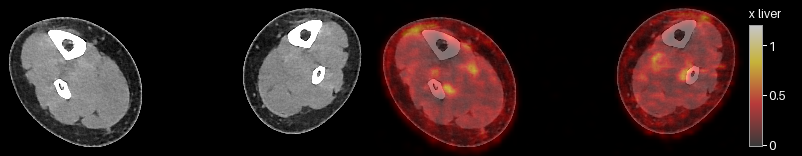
18F-FDG PET/CT, axial view; CT on the left, PET fused with CT on the right.
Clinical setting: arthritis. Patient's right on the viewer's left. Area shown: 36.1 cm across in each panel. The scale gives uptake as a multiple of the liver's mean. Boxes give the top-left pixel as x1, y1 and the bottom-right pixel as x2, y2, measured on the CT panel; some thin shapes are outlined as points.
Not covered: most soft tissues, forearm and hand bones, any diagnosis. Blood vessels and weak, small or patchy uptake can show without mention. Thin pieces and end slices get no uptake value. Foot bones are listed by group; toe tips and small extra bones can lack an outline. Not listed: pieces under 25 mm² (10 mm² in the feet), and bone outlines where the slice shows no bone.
Lower legs.
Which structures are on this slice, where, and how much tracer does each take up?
The left fibula is at x1=312 y1=65 x2=325 y2=84. Right fibula at x1=54 y1=79 x2=70 y2=99. The left tibia is at x1=288 y1=19 x2=322 y2=49, about 0.1 x liver. Right tibia x1=48 y1=28 x2=86 y2=59: about 0.1 x liver.